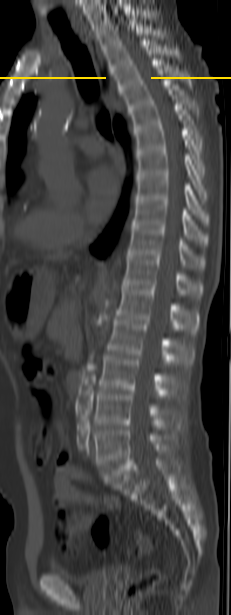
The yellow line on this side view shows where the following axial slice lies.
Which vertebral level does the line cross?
The slice is at T4.
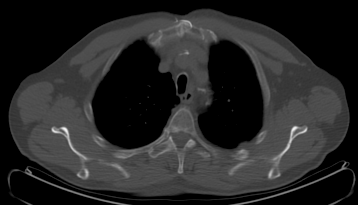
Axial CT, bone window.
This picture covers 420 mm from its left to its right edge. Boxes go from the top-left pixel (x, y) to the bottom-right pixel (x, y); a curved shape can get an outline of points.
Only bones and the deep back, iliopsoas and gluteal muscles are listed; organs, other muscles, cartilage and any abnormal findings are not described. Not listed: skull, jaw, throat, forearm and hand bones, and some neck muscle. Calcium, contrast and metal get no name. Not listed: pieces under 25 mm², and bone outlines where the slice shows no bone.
T4 vertebra: (168, 108) to (194, 134) and (175, 149) to (185, 172). Part of T5 at (149, 137) to (175, 157) and (184, 140) to (194, 148) and (198, 152) to (208, 157). Left 2nd rib at outline (234, 36) (238, 36) (249, 45) (263, 66) (260, 69) (269, 92) (267, 104) (255, 64) (242, 46) (243, 44). Left 3rd rib: (256, 131) to (265, 143). Left 4th rib at (233, 150) to (249, 158). The left 5th rib is at (194, 133) to (215, 154). Right 2nd rib: (102, 50) to (119, 74). Right 3rd rib: (85, 104) to (92, 121). Right 4th rib: (94, 136) to (104, 147). Right 5th rib at (114, 145) to (151, 158) and (154, 129) to (167, 143). Sternum at (158, 20) to (204, 44). Left scapula at outline (294, 125) (303, 125) (307, 129) (293, 139) (280, 162) (278, 176) (268, 176) (272, 165) (266, 162) (244, 164) (232, 173) (229, 172) (241, 160) (281, 150). Right scapula at outline (53, 126) (65, 126) (77, 149) (90, 156) (98, 155) (109, 161) (119, 162) (128, 175) (114, 166) (91, 161) (85, 163) (87, 177) (78, 176) (79, 159) (65, 137) (52, 131). Left deep back muscles: (185, 152) to (209, 172). The right deep back muscles are at (150, 153) to (175, 172).